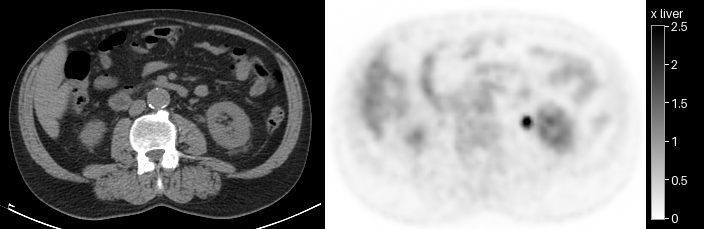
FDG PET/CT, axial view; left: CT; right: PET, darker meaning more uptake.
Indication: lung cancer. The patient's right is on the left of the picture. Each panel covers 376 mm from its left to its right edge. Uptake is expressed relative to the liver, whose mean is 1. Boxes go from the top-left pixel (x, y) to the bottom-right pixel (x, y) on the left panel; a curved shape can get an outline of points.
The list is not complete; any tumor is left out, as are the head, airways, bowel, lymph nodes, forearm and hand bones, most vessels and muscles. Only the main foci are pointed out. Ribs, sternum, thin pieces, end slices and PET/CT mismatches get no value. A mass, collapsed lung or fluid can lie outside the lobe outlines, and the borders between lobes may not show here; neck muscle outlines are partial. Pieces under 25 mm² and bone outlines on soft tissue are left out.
Abdominal level.
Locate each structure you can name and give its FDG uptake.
Left kidney (206, 102) to (250, 147): mean uptake 1.0 times the liver's. The right kidney is at (81, 121) to (104, 144), mean uptake 0.9 times the liver's. The liver is at (35, 45) to (68, 137), here 1.0 times the whole liver's mean. Aorta, (147, 88) to (169, 108), mean uptake 0.8 times the liver's. Inferior vena cava: (129, 99) to (145, 115). Left deep back muscles, (165, 164) to (217, 200), mean uptake 0.2 times the liver's. Right deep back muscles (97, 172) to (154, 202): mean uptake 0.3 times the liver's. Left psoas (178, 118) to (204, 154): mean uptake 0.3 times the liver's. The right psoas is at (111, 120) to (129, 161), mean uptake 0.3 times the liver's. Vertebrae (parts of two levels) (130, 114) to (182, 174) and (162, 159) to (170, 166) and (144, 162) to (153, 170): mean uptake 0.7 times the liver's.
On PET there is increased uptake at (198, 118) to (205, 125), in or next to the left kidney (peak over 2.5 x liver, where the scale ends).